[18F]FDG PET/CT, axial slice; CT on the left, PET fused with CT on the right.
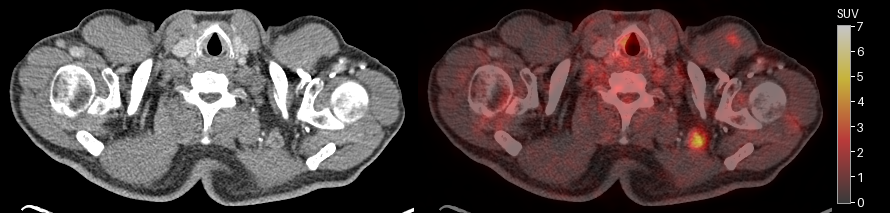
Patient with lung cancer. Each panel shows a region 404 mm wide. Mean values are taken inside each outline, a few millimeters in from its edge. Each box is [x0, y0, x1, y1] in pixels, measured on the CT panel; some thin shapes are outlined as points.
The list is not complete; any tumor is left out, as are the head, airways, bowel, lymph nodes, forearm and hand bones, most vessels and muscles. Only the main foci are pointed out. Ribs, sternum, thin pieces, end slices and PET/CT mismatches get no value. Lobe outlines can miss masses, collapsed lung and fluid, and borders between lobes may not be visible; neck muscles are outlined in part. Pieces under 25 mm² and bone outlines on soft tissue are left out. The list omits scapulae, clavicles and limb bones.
Level of the lower cervical spine.
Left deep back muscles (part), [213, 110, 240, 141], SUVmean 0.9. Right deep back muscles (part), [170, 105, 200, 138], SUVmean 0.9. Cervical vertebrae (parts of two levels), [193, 72, 224, 82] and outline 193,78 202,86 218,86 224,78 228,94 241,89 246,96 236,97 232,106 217,108 205,131 201,109 176,89 183,86 192,90 and [202, 138, 207, 143], SUVmean 1.5.
Focal uptake in the lower neck, far left of the midline, at [272, 131, 288, 148]: peak SUV 5.0 in this picture. Focal uptake in the lower neck, near the midline, in front of the spine, at [201, 36, 212, 49]: peak SUV 3.5 in this picture.